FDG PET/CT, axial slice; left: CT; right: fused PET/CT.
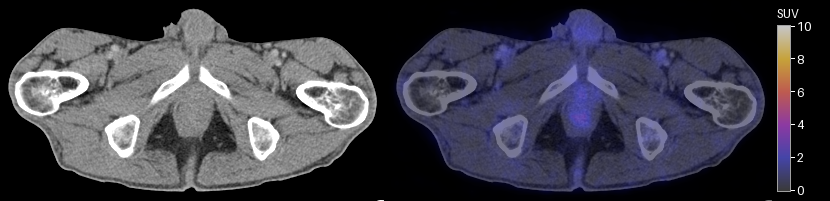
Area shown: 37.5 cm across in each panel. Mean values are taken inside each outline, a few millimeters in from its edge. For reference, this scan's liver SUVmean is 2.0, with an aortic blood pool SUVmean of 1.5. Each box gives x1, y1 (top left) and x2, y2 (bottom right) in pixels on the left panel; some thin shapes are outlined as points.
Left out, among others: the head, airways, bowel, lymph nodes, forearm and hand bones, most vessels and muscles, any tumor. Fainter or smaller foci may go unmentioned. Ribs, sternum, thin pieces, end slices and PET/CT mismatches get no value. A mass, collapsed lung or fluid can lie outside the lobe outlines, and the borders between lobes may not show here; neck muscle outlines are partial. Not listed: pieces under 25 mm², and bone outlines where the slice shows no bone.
Pelvis.
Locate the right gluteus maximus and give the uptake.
At x1=50 y1=122 x2=174 y2=182; SUVmean 0.6.
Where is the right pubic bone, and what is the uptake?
Outline 186,65 188,65 186,81 159,101 152,102 160,86 172,79; SUVmean 0.9.
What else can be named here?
Right femur: x1=15 y1=70 x2=88 y2=115; SUVmean 0.3
Left gluteus maximus: x1=203 y1=131 x2=342 y2=184; SUVmean 0.6
Left iliopsoas: x1=283 y1=62 x2=306 y2=78; SUVmean 0.6
Left femur: x1=296 y1=80 x2=368 y2=128; SUVmean 0.3
Right iliopsoas: x1=76 y1=54 x2=106 y2=73; SUVmean 0.5
Left ischium: x1=247 y1=117 x2=279 y2=159; SUVmean 0.8
Left pubic bone: outline 201,65 228,88 231,97 229,101 201,81; SUVmean 0.8
Right ischium: x1=106 y1=116 x2=139 y2=156; SUVmean 0.8